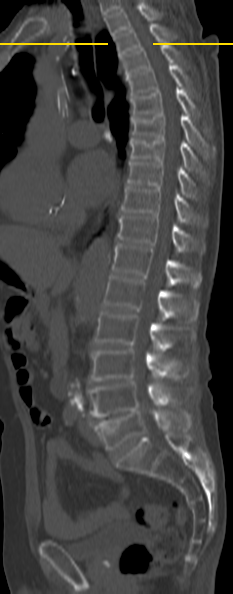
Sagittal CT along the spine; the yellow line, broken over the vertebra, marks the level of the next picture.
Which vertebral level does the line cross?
The slice is at T3.
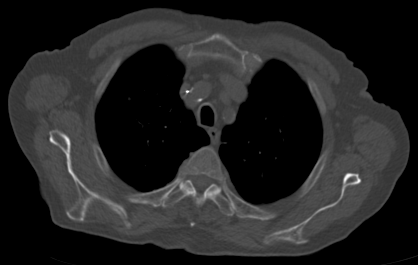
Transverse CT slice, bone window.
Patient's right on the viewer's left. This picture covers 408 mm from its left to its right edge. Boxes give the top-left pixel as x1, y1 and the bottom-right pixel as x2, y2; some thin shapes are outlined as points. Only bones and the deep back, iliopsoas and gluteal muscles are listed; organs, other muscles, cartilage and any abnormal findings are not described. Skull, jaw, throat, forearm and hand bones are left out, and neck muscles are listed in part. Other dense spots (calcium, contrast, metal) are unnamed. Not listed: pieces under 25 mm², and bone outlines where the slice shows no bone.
Structures:
- T3 vertebra: x1=186 y1=147 x2=222 y2=178 and x1=196 y1=196 x2=206 y2=206
- Part of T4: x1=204 y1=184 x2=232 y2=215 and x1=163 y1=181 x2=195 y2=206
- Left 1st rib: x1=246 y1=53 x2=251 y2=60
- Left 2nd rib: x1=309 y1=81 x2=325 y2=114
- Left 3rd rib: outline 324,153 325,161 319,175 308,191 302,197 299,197 303,192 304,182
- Left 4th rib: outline 224,178 228,189 235,196 274,217 239,215 223,191
- Right 2nd rib: x1=96 y1=61 x2=118 y2=97
- Right 3rd rib: x1=93 y1=145 x2=108 y2=174
- Right 4th rib: outline 181,171 180,182 163,196 157,206 129,200 132,195 164,188 172,183
- Sternum: x1=189 y1=32 x2=246 y2=67
- Left scapula: outline 347,173 356,173 360,182 348,186 334,206 318,212 302,227 301,242 269,240 273,233 292,227 335,202
- Right scapula: outline 53,130 69,138 71,168 77,178 92,192 102,193 121,206 124,218 100,201 90,205 83,220 68,215 78,207 79,192 68,172 65,154 49,139
- Left deep back muscles: x1=201 y1=204 x2=228 y2=227
- Right deep back muscles: x1=164 y1=199 x2=191 y2=221